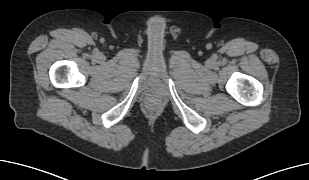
Axial CT, soft-tissue window.
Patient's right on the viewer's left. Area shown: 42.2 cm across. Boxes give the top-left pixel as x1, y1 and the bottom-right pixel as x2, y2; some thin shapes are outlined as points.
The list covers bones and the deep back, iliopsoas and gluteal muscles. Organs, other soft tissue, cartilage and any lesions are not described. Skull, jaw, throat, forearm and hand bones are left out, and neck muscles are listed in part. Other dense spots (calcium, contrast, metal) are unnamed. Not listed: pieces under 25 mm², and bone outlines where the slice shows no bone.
The slice passes through the pelvis.
Labeled structures:
Left ischiopubic ramus and ischium: outline 168,78 173,82 182,102 205,120 205,125 200,131 194,132 187,127 170,93
Right ischiopubic ramus and ischium: outline 136,77 139,77 137,87 124,114 109,127 104,126 101,116 122,102 129,94
Left femur: x1=225 y1=72 x2=263 y2=105
Right femur: x1=49 y1=60 x2=84 y2=88
Left gluteus maximus: x1=168 y1=108 x2=268 y2=155
Right gluteus maximus: outline 44,96 64,101 80,118 93,127 103,130 123,127 131,132 132,137 119,148 110,148 81,137 41,114 40,100
Left iliopsoas muscle: x1=220 y1=65 x2=235 y2=77
Right iliopsoas muscle: x1=78 y1=60 x2=86 y2=70